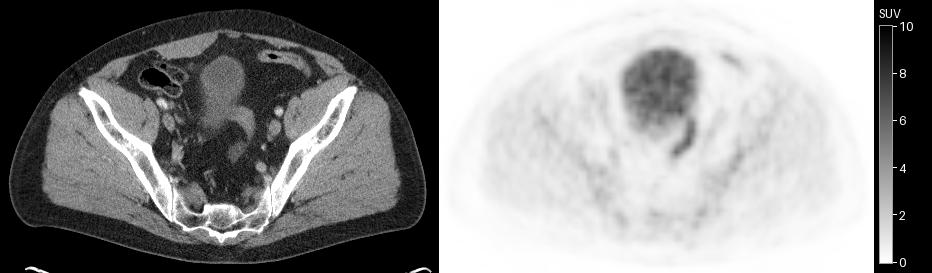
18F-FDG PET/CT, axial slice; CT on the left, PET in inverted gray scale on the right.
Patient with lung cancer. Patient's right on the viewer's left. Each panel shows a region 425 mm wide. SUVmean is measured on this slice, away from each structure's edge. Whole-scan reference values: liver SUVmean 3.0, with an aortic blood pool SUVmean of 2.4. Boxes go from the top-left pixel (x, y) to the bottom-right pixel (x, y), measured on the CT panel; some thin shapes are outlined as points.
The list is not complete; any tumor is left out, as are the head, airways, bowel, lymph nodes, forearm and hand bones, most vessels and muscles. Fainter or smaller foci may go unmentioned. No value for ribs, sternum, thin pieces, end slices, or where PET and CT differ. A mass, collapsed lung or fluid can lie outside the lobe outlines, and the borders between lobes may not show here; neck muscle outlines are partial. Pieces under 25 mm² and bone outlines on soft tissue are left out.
The slice passes through the pelvis.
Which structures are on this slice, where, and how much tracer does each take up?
The bladder is at (209, 60) to (238, 79), SUV up to 7.2 here. The left external iliac artery is at (274, 106) to (283, 114). Right external iliac artery at (156, 98) to (167, 108). Left external iliac vein at (268, 118) to (281, 134). Right iliac vein: (162, 112) to (173, 130). The left gluteus maximus is at outline (388, 171) (392, 171) (395, 188) (393, 199) (384, 207) (308, 225) (278, 239) (268, 237) (268, 231) (277, 221) (311, 201) (346, 191) (351, 184), mean SUV 0.8. The right gluteus maximus is at outline (50, 174) (67, 183) (104, 189) (161, 215) (169, 221) (178, 237) (171, 239) (126, 220) (60, 202) (48, 190), mean SUV 0.9. The left gluteus medius is at (301, 101) to (390, 196), mean SUV 1.1. Right gluteus medius (47, 108) to (139, 191): mean SUV 1.1. Left gluteus minimus outline (356, 95) (366, 95) (372, 100) (357, 133) (335, 153) (316, 159) (318, 152) (341, 130) (351, 100): mean SUV 1.1. The right gluteus minimus is at outline (73, 98) (84, 104) (98, 130) (126, 158) (127, 167) (97, 150) (79, 130) (70, 110), mean SUV 1.3. Left iliopsoas muscle, (284, 75) to (346, 136), mean SUV 0.9. Right iliopsoas muscle, (91, 81) to (156, 139), mean SUV 1.1. Left iliac bone outline (353, 86) (355, 93) (340, 130) (313, 155) (281, 210) (274, 213) (271, 183) (281, 170) (291, 143) (321, 119) (331, 98): mean SUV 2.0. Right iliac bone outline (84, 88) (103, 98) (115, 119) (149, 144) (153, 159) (169, 181) (172, 194) (169, 211) (162, 213) (130, 160) (99, 130) (88, 104) (79, 94): mean SUV 1.8. The sacrum is at (173, 186) to (270, 242), mean SUV 1.7.
Increased uptake in or close to the bladder lies at (186, 51) to (254, 123); SUV up to 7.2 here.
There is increased uptake at (235, 122) to (254, 154) (SUV up to 6.2 here).